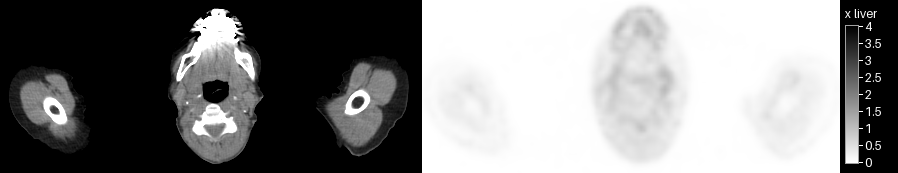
FDG PET/CT, axial slice; left: CT; right: PET, darker meaning more uptake.
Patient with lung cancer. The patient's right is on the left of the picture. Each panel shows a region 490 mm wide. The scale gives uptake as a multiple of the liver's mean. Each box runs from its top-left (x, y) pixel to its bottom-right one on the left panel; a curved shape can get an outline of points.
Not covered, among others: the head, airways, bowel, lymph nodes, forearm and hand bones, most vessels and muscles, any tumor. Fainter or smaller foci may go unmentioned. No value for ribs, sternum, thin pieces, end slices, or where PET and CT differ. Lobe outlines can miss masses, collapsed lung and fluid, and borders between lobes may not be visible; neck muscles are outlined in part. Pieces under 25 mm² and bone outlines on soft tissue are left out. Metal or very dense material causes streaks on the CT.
Level of the middle cervical spine.
Anatomy and uptake:
Left humerus: (345, 90) to (369, 114); mean uptake 0.2 times the liver's
Right humerus: (43, 97) to (65, 123); mean uptake 0.1 times the liver's
Cervical vertebrae (parts of two levels): (206, 104) to (219, 112) and (193, 112) to (235, 134)